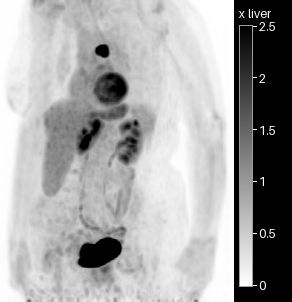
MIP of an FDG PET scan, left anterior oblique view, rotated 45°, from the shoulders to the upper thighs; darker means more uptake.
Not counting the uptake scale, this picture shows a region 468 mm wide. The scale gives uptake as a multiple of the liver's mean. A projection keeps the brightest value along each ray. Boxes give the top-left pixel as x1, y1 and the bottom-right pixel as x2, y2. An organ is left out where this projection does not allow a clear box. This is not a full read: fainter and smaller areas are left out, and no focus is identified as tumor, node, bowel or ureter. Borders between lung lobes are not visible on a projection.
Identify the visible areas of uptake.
Heart x1=63 y1=61 x2=129 y2=110: peak above 2.5 times the liver's mean, the top of the scale. Liver, x1=39 y1=101 x2=102 y2=202, projected value about 1.1 x the liver's mean. The left kidney is at x1=110 y1=116 x2=146 y2=167, peak above 2.5 times the liver's mean, the top of the scale. Right kidney, x1=72 y1=114 x2=108 y2=160, peak above 2.5 times the liver's mean, the top of the scale. The urinary bladder is at x1=75 y1=236 x2=123 y2=267, peak above 2.5 times the liver's mean, the top of the scale.
A focus of increased uptake lies in the chest, near the midline, at x1=94 y1=44 x2=110 y2=57; peak above 2.5 times the liver's mean, the top of the scale.